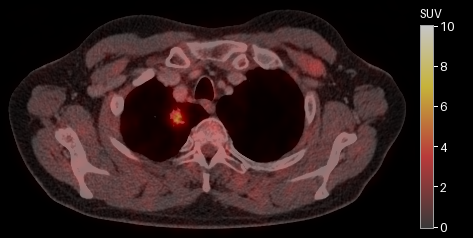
PET/CT with FDG, transverse slice; PET fused with CT.
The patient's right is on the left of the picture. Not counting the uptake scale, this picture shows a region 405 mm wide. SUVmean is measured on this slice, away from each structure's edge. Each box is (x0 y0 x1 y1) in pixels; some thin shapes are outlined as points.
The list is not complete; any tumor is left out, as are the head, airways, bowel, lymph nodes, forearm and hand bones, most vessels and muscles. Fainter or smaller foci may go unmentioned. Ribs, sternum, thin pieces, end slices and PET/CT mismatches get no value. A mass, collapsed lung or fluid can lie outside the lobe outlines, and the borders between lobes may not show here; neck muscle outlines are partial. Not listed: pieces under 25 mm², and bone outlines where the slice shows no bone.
Thoracic level.
Left upper lobe, (217 69 302 160), SUVmean 0.3. Right upper lobe, (122 80 185 159) and (190 105 204 125), SUVmean 0.5. The left deep back muscles are at (212 166 244 190), SUVmean 1.1. Right deep back muscles (168 163 202 190): SUVmean 1.0. The left clavicle is at (232 53 248 68). Right clavicle, (165 47 189 67), SUVmean 1.3. The left scapula is at outline 341,132 353,133 356,139 340,151 337,164 326,182 327,195 316,198 322,180 318,176 298,179 326,162 332,144, SUVmean 1.0. Right scapula, outline 67,126 76,132 88,160 105,172 91,172 84,176 91,197 81,195 72,172 70,152 55,138 55,132, SUVmean 1.2. Sternum: (186 41 244 60). The vertebrae (parts of two levels) are at (192 118 227 142) and outline 195,143 199,143 199,150 207,167 198,160 188,160 182,163 174,162 175,158 190,152 195,147 and outline 220,148 224,149 226,155 242,164 245,169 244,173 234,170 221,160 212,163 212,158 and (203 172 208 191), SUVmean 2.0. Right ribs at (132 67 153 85) and (111 97 122 116) and (111 138 138 159) and (183 138 192 148). Left ribs: (254 45 282 68) and (305 95 315 123) and outline 228,141 238,153 257,163 273,163 304,151 299,159 285,167 255,170 248,164 244,165 228,151.
A focus of increased uptake lies in the right lung field, in or next to the right upper lobe, at (171 109 184 125); peak SUV 5.5 in this picture.